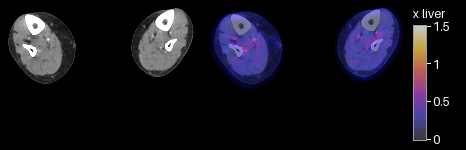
[18F]FDG PET/CT, axial slice; left: CT; right: fused PET/CT.
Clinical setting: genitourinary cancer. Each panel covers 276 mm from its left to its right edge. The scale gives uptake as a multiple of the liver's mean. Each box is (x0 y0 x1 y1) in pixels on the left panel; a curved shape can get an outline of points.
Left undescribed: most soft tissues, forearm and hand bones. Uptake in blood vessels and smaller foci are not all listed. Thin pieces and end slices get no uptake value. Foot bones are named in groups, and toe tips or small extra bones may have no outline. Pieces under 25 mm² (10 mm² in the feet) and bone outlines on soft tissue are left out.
Lower legs.
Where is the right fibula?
At (23 44 36 55).
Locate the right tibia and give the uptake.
At (25 14 44 34); mean uptake 0.1 times the liver's.
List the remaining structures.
Left tibia: (156 9 173 30); mean uptake 0.1 times the liver's
Left fibula: (165 38 175 50)